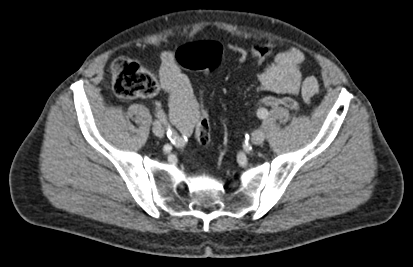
Transverse CT slice, soft-tissue window.
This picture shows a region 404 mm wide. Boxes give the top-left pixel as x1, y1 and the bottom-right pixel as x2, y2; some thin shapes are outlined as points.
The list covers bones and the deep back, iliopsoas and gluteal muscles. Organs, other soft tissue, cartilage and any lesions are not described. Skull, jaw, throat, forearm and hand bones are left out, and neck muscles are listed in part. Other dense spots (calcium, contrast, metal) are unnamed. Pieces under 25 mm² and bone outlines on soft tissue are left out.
The slice passes through the pelvis.
The left ilium is at outline 342,90 351,93 352,98 334,140 302,164 277,201 262,216 255,218 269,178 270,164 276,157 297,150 316,137. Right ilium at outline 77,81 82,81 83,95 97,130 110,144 142,159 157,216 149,215 137,203 115,165 81,132 71,89. Sacrum at x1=144 y1=161 x2=268 y2=230. Left deep back muscles: x1=212 y1=219 x2=238 y2=232. Right deep back muscles at x1=171 y1=216 x2=199 y2=232. Left gluteus maximus: x1=260 y1=193 x2=365 y2=232. The right gluteus maximus is at outline 46,185 117,203 145,214 158,227 140,230 74,212 52,201 46,193. Left gluteus medius: outline 362,117 367,122 371,152 368,178 356,184 288,198 286,193 292,183 333,159 348,145. Right gluteus medius: x1=42 y1=109 x2=127 y2=196. Left gluteus minimus: outline 349,105 358,108 359,119 347,141 321,164 305,167 308,160 319,154 337,135. Right gluteus minimus: outline 66,97 71,100 81,135 108,164 88,158 69,141 62,118 62,102. Left iliopsoas: x1=262 y1=91 x2=338 y2=153. The right iliopsoas is at x1=88 y1=89 x2=150 y2=150.